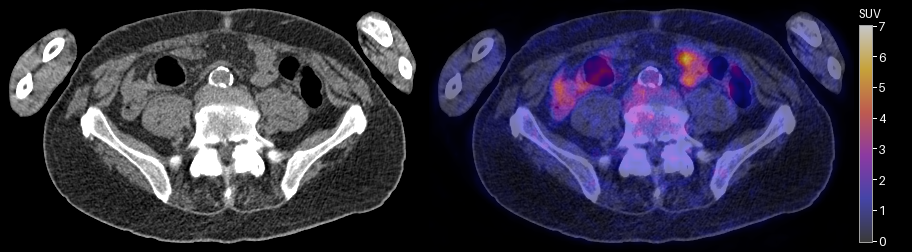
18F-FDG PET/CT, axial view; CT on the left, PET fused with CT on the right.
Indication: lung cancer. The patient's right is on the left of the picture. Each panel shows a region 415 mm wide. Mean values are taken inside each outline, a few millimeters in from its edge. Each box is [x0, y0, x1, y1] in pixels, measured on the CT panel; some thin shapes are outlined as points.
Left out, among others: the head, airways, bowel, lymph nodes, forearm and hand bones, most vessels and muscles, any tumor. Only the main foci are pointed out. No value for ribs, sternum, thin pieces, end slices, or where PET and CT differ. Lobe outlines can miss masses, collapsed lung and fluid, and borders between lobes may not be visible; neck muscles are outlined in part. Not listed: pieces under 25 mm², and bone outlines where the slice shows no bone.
Level of the iliac crests.
Left common iliac artery at [223, 77, 231, 87]. Right common iliac artery: [209, 75, 217, 85]. Left deep back muscles, [237, 180, 277, 211], SUVmean about 0.8. Right deep back muscles, [175, 177, 222, 214], SUVmean about 0.7. Left gluteus medius [335, 135, 358, 164] and [305, 160, 327, 182]: SUVmean about 0.6. Right gluteus medius outline 98,141 130,161 144,175 148,187 145,190 137,187 98,157 92,148: SUVmean about 0.8. The left psoas is at [258, 89, 304, 130], SUVmean about 0.9. Left iliopsoas at [300, 129, 331, 147]. Right psoas [143, 95, 190, 137]: SUVmean about 1.0. The right iliacus is at outline 111,124 126,134 144,141 150,146 151,153 138,150 123,142 114,133, SUVmean about 0.9. The left ilium is at outline 352,104 359,104 365,115 364,130 361,133 355,131 317,157 302,174 296,191 286,199 282,180 289,158 295,152 307,151 331,137, SUVmean about 1.2. The right ilium is at outline 91,106 102,112 118,140 134,151 156,158 164,166 171,189 167,202 155,194 148,178 127,157 94,134 83,134 81,115, SUVmean about 1.2. The sacrum is at [268, 149, 281, 162] and [169, 155, 181, 167]. The vertebra is at [189, 106, 271, 147] and [235, 146, 256, 173] and [198, 154, 219, 174], SUVmean about 1.9.
There is also increased uptake at [250, 53, 265, 66], [255, 76, 264, 84] and [128, 85, 132, 92] (brightest of these: peak SUV 5.9 in this picture), outside the named organs.